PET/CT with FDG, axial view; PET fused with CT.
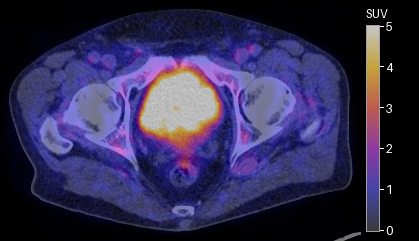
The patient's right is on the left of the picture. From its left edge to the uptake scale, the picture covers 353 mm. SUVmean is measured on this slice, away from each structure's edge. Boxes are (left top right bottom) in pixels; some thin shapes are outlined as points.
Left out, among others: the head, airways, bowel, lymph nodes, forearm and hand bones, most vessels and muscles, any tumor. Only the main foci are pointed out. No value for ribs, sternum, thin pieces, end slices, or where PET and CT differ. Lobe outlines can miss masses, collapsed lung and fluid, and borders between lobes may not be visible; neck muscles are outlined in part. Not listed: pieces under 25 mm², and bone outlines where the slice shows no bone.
Pelvic level.
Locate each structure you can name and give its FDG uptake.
Outlined structures:
Urinary bladder: (142 71 221 124); peak above SUV 5, the top of the scale
Left femoral artery: (249 43 261 55)
Right femoral artery: (88 51 99 62)
Left femoral vein: (235 48 248 62)
Right femoral vein: (102 54 116 67)
Left gluteus maximus: outline 325,139 333,145 333,161 325,175 283,182 222,212 209,212 206,208 223,188 247,177 269,160; SUVmean 0.6
Right gluteus maximus: (49 159 161 218); SUVmean 0.6
Right gluteus medius: (25 108 39 133)
Left gluteus minimus: (306 83 311 99)
Left iliopsoas: (256 49 290 73); SUVmean 0.8
Right iliopsoas: (65 62 94 78); SUVmean 0.8
Left hip bone: outline 199,54 222,68 251,74 253,82 239,91 239,104 242,103 254,119 279,126 276,133 242,151 234,159 237,119 231,92 224,85 215,84 198,68 182,67 186,56; SUVmean 1.1
Right hip bone: outline 151,56 171,57 174,65 160,71 128,99 128,141 134,156 131,162 118,151 91,141 88,134 107,126 117,115 119,105 123,105 119,92 114,93 106,87 108,80 136,71; SUVmean 1.3
Coccyx or lowest sacrum: (172 205 193 215)
Left femur: (242 76 296 126) and (302 118 319 138); SUVmean 0.5
Right femur: (39 83 120 153); SUVmean 0.6